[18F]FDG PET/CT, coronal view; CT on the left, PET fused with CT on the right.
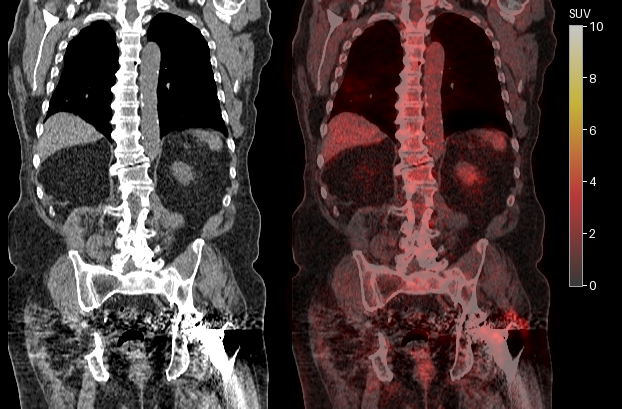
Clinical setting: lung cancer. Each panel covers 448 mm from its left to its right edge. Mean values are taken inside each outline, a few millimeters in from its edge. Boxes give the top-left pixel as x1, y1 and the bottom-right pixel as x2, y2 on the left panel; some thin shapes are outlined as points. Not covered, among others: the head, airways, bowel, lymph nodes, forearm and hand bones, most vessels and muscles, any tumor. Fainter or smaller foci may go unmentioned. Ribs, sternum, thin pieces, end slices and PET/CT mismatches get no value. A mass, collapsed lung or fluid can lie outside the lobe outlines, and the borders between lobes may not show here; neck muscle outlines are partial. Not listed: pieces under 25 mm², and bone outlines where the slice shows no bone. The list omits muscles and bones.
The plane lies in the back part of the trunk.
On this slice:
Left kidney: x1=170 y1=159 x2=193 y2=183; SUVmean 2.4
Liver: x1=37 y1=113 x2=100 y2=160; SUVmean 2.4
Left lower lobe: x1=157 y1=54 x2=226 y2=136; SUVmean 0.4
Right lower lobe: x1=46 y1=54 x2=118 y2=140; SUVmean 0.7
Left upper lobe: x1=147 y1=13 x2=209 y2=61; SUVmean 0.5
Right upper lobe: x1=64 y1=21 x2=118 y2=59; SUVmean 0.5
Spleen: x1=192 y1=129 x2=222 y2=149; SUVmean 2.1
Aorta: x1=139 y1=41 x2=160 y2=158; SUVmean 2.1
Portal and splenic vein: x1=183 y1=144 x2=187 y2=149